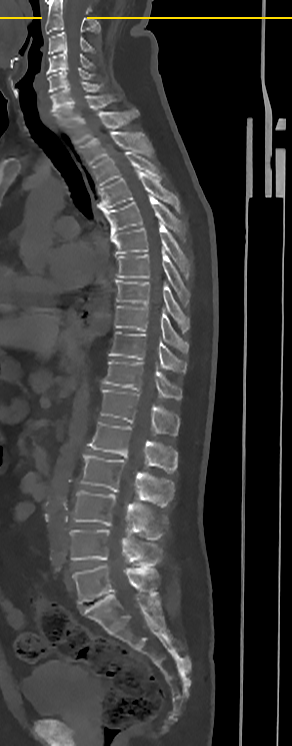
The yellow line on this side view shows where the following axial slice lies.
The line crosses the C2 vertebral body.
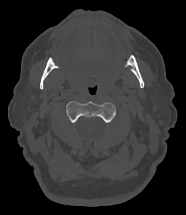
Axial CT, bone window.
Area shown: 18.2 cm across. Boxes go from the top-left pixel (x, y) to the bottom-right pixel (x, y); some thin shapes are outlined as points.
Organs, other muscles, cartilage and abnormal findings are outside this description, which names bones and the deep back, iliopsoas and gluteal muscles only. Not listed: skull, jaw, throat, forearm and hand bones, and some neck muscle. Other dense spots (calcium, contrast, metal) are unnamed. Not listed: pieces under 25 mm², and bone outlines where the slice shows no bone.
On this slice:
C2 vertebra: (64, 101) to (116, 127)